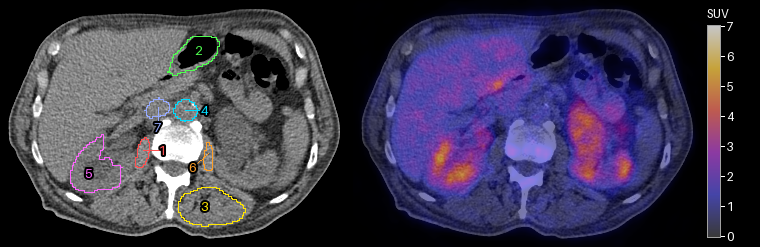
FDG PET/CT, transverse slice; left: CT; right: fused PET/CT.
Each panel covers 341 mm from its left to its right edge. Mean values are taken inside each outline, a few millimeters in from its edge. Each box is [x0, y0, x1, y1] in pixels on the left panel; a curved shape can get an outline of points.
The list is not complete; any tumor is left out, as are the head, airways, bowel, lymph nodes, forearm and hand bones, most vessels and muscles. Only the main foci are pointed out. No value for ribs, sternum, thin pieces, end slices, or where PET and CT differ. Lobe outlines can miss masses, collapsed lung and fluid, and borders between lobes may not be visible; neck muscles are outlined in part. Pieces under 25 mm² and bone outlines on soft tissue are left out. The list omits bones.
The slice passes through the abdomen.
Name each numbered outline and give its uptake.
1: right psoas, SUVmean about 0.7
2: stomach, SUVmean about 0.5
3: left deep back muscles, SUVmean about 0.8
4: aorta, SUVmean about 1.3
5: right kidney, SUVmean about 3.6
6: left psoas
7: inferior vena cava, SUVmean about 1.6
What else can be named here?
Left kidney: [218, 144, 276, 187]; SUVmean about 2.9
Liver: [38, 28, 185, 181]; SUVmean about 1.8
Pancreas: [161, 71, 197, 96]; SUVmean about 1.5
Spleen: [278, 111, 308, 186]
Right deep back muscles: [96, 184, 165, 223]; SUVmean about 0.7
Increased uptake in or close to the left kidney lies at [231, 167, 238, 177] and [267, 161, 275, 175]; brightest of these: peak SUV 4.9 in this picture. On PET there is increased uptake at [82, 144, 94, 166] and [94, 165, 117, 181], in or next to the right kidney (brightest of these: peak SUV 5.3 in this picture).